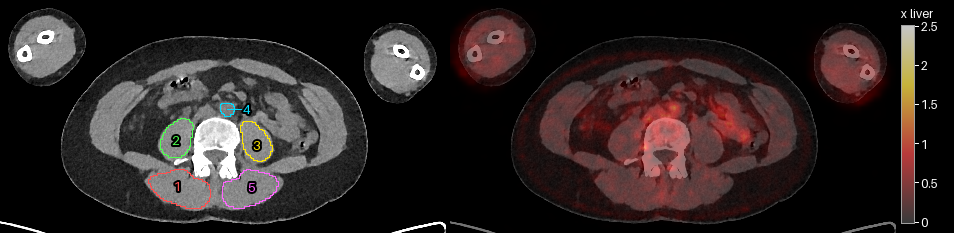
FDG PET/CT, axial slice; left: CT; right: fused PET/CT.
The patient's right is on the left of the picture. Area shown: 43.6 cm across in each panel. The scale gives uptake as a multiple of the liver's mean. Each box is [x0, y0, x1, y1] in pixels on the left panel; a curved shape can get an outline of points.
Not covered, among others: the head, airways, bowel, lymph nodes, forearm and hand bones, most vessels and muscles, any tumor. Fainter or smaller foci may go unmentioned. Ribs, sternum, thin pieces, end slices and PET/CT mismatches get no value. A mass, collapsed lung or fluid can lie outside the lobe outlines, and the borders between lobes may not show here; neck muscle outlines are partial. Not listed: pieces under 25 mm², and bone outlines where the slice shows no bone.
Abdominal level.
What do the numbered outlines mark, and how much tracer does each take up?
1: right deep back muscles, mean uptake 0.3 times the liver's
2: right psoas, mean uptake 0.3 times the liver's
3: left psoas, mean uptake 0.2 times the liver's
4: aorta
5: left deep back muscles, mean uptake 0.2 times the liver's
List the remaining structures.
Vertebrae (parts of two levels): [193, 118, 239, 177] and [174, 159, 184, 163] and [200, 165, 209, 175] and [219, 165, 230, 177]; mean uptake 0.6 times the liver's